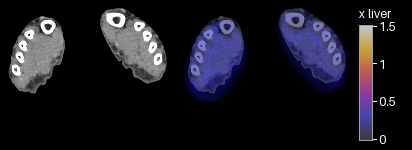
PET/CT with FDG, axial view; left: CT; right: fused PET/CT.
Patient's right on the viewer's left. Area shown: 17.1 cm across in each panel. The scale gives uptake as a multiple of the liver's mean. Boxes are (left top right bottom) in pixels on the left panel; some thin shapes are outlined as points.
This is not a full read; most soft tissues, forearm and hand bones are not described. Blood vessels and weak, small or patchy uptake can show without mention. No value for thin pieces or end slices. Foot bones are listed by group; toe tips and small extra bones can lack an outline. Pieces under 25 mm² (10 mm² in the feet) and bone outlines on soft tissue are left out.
Ankle or foot level.
| Structure | Location | Uptake |
|---|---|---|
| left metatarsal bones | outline 136,22 142,23 143,28 150,33 150,39 156,45 155,51 161,55 160,63 154,63 153,54 148,49 149,43 143,38 142,32 134,27 and (106 12 125 27) | mean uptake 0.1 times the liver's |
| right metatarsal bones | (41 20 55 33) and (16 40 26 62) and (12 64 20 75) and (25 30 33 39) | - |